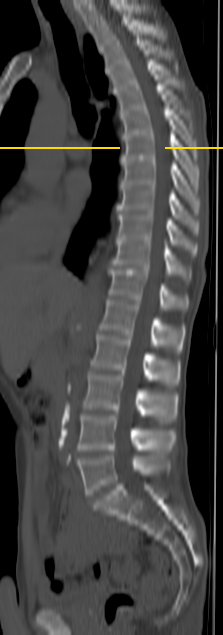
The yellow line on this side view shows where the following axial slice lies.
The line runs through the body of T7.
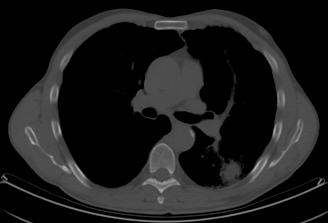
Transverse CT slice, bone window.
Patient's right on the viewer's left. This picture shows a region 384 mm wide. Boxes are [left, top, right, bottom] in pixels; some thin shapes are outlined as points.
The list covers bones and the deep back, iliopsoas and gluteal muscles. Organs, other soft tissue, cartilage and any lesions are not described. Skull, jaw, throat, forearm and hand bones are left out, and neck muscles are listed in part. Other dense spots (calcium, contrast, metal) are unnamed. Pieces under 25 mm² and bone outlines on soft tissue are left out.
Anatomy:
Part of T6: [158, 196, 163, 202]
T7 vertebra: [149, 143, 174, 173] and [143, 178, 179, 192]
Left 4th rib: [263, 51, 277, 71]
Left 5th rib: [277, 90, 284, 107]
Left 6th rib: [272, 122, 281, 141]
Left 7th rib: [249, 156, 267, 182]
Right 4th rib: [60, 51, 71, 70]
Right 5th rib: [50, 85, 57, 102]
Right 6th rib: [52, 121, 61, 140]
Right 7th rib: [68, 161, 89, 187]
Sternum: [154, 20, 187, 29]
Left scapula: outline 299,120 302,122 302,130 298,139 274,165 269,167 269,164 277,159 288,146
Right scapula: outline 27,126 32,129 38,143 46,149 46,152 58,164 65,165 70,170 69,173 56,165 37,145 30,142 25,133
Left deep back muscles: [165, 188, 198, 204]
Right deep back muscles: [126, 187, 156, 204]